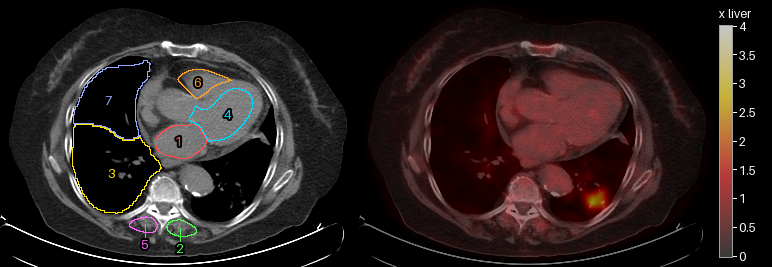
PET/CT with FDG, axial slice; CT on the left, PET fused with CT on the right.
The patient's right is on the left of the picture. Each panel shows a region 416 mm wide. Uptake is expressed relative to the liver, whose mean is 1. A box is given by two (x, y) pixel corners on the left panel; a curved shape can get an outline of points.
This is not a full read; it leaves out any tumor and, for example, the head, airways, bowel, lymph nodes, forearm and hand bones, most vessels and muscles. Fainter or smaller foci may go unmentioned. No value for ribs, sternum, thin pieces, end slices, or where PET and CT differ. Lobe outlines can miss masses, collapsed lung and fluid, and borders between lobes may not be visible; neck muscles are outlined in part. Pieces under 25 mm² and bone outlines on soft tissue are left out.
Thoracic level.
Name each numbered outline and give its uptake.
1: left atrium, mean uptake 0.8 times the liver's
2: left deep back muscles, mean uptake 0.6 times the liver's
3: right lower lobe, mean uptake 0.3 times the liver's
4: left ventricle, mean uptake 0.7 times the liver's
5: right deep back muscles, mean uptake 0.4 times the liver's
6: right ventricle, mean uptake 0.6 times the liver's
7: right middle lobe, mean uptake 0.3 times the liver's
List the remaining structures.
Left lower lobe: (192, 147)-(272, 221); mean uptake 0.4 times the liver's
Left upper lobe: outline (270, 108) (273, 110) (274, 143) (239, 152) (237, 149) (246, 142) (255, 138) (258, 140) (265, 135) (262, 126)
Right upper lobe: (109, 56)-(146, 66)
Myocardium: outline (229, 81) (244, 82) (255, 88) (261, 107) (255, 122) (241, 140) (226, 148) (215, 148) (209, 142) (224, 140) (233, 135) (245, 123) (253, 108) (251, 94) (239, 87) (225, 90) (206, 108) (197, 105) (197, 99) (215, 86); mean uptake 0.6 times the liver's
Right atrium: (136, 80)-(159, 123); mean uptake 0.7 times the liver's
Aorta: (179, 165)-(213, 195) and (159, 91)-(183, 118); mean uptake 0.8 times the liver's
Left scapula: (274, 171)-(291, 189)
Sternum: (168, 43)-(196, 56)
Vertebrae (parts of two levels): (150, 177)-(178, 202) and (149, 205)-(157, 211) and (166, 208)-(177, 216) and (147, 209)-(178, 226)
Right ribs: (80, 67)-(99, 86) and (66, 105)-(73, 125) and (65, 130)-(71, 160) and (68, 170)-(85, 203) and outline (148, 198) (148, 204) (145, 209) (126, 220) (110, 220) (104, 218) (124, 215) (145, 203)
Left ribs: (259, 79)-(278, 110) and (276, 128)-(282, 152) and (263, 166)-(274, 187) and (176, 199)-(192, 219) and (227, 201)-(258, 226)
A focus of increased uptake lies in the left lung field, in or next to the left lower lobe, at (226, 190)-(247, 208); peak uptake 3.2 times the liver's mean.